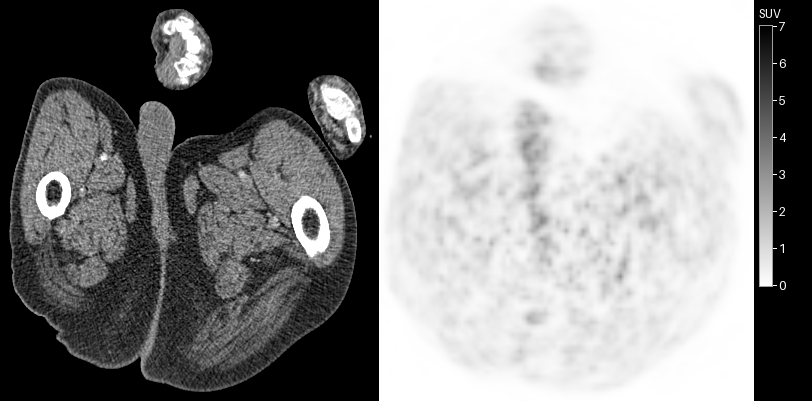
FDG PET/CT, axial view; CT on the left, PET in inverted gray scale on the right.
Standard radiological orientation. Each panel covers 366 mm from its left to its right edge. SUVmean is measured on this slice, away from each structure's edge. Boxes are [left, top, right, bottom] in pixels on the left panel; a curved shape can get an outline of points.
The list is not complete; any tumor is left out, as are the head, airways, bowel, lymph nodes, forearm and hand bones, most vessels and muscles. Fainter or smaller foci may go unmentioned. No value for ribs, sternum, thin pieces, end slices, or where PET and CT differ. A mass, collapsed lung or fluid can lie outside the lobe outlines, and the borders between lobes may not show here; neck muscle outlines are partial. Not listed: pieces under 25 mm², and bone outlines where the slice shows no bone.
Upper thighs.
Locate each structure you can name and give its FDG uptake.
The left gluteus maximus is at [196, 268, 301, 364], SUVmean about 0.6. The left femur is at [291, 195, 326, 258], SUVmean about 0.6. Right femur [36, 171, 70, 219]: SUVmean about 0.8.